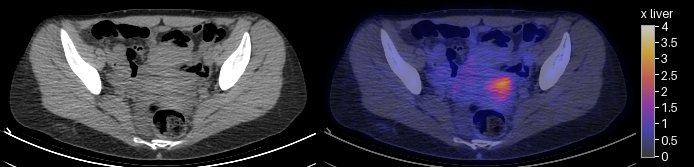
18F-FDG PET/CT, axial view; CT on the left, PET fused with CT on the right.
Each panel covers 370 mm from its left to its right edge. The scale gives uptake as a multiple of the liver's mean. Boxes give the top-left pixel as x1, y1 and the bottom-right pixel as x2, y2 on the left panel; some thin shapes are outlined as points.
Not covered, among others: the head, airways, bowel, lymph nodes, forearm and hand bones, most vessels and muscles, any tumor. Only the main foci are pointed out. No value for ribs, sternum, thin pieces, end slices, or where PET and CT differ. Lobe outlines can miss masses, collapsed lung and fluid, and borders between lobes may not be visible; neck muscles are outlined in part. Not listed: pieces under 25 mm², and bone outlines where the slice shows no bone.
Pelvis.
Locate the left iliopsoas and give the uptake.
At x1=211 y1=20 x2=247 y2=62; mean uptake 0.3 times the liver's.
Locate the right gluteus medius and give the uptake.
Outline 41,33 48,38 49,58 53,66 87,98 50,88 38,80 31,61 31,48 34,39; mean uptake 0.3 times the liver's.
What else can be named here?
Coccyx or lowest sacrum: outline 136,137 145,142 153,140 181,142 171,146 168,144 164,146 156,145 154,148 143,142 134,141 134,138
Left ilium: x1=219 y1=33 x2=250 y2=89; mean uptake 0.5 times the liver's
Right gluteus maximus: outline 43,86 109,115 126,129 132,141 126,142 55,112 43,99; mean uptake 0.3 times the liver's
Left external iliac artery: x1=201 y1=48 x2=208 y2=58
Left gluteus maximus: outline 276,82 277,96 266,110 204,139 194,137 194,132 200,125 227,105; mean uptake 0.2 times the liver's
Left external iliac vein: x1=204 y1=53 x2=212 y2=65
Right gluteus minimus: outline 52,29 57,34 64,59 82,86 66,76 53,60 50,50; mean uptake 0.3 times the liver's
Right iliopsoas: x1=67 y1=27 x2=104 y2=68; mean uptake 0.3 times the liver's
Right external iliac vein: x1=107 y1=54 x2=115 y2=64
Left gluteus medius: x1=238 y1=27 x2=282 y2=93; mean uptake 0.3 times the liver's
Left gluteus minimus: x1=242 y1=31 x2=263 y2=81; mean uptake 0.2 times the liver's
Right external iliac artery: x1=105 y1=49 x2=110 y2=54
Right ilium: outline 61,30 66,33 78,55 97,72 100,82 97,93 92,92 71,68 65,55; mean uptake 0.5 times the liver's
There is also increased uptake at x1=172 y1=78 x2=189 y2=92 (peak uptake 2.8 times the liver's mean), outside the named organs.